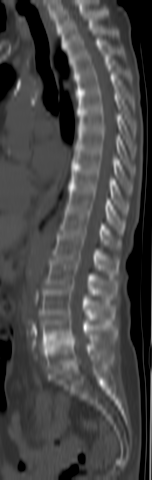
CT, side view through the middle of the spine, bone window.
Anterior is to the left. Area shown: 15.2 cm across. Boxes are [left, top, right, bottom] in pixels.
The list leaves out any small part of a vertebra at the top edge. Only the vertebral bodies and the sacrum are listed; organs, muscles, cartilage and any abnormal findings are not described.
[{"structure": "C7", "location": "[49, 0, 60, 14] (only partly shown)"}, {"structure": "T1", "location": "[55, 14, 69, 26]"}, {"structure": "T2", "location": "[61, 25, 77, 41]"}, {"structure": "T3", "location": "[67, 43, 84, 59]"}, {"structure": "T4", "location": "[72, 60, 93, 74]"}, {"structure": "T5", "location": "[76, 75, 97, 90]"}, {"structure": "T6", "location": "[78, 90, 101, 109]"}, {"structure": "T7", "location": "[80, 113, 103, 129]"}, {"structure": "T8", "location": "[78, 135, 102, 149]"}, {"structure": "T9", "location": "[74, 150, 101, 169]"}, {"structure": "T10", "location": "[71, 170, 96, 189]"}, {"structure": "T11", "location": "[68, 195, 93, 209]"}, {"structure": "T12", "location": "[63, 210, 88, 234]"}, {"structure": "L1", "location": "[55, 235, 82, 259]"}, {"structure": "L2", "location": "[48, 260, 76, 284]"}, {"structure": "L3", "location": "[42, 290, 70, 314]"}, {"structure": "L4", "location": "[43, 320, 73, 344]"}, {"structure": "L5", "location": "[45, 345, 74, 369]"}, {"structure": "sacrum and coccyx", "location": "[48, 360, 128, 469]"}]